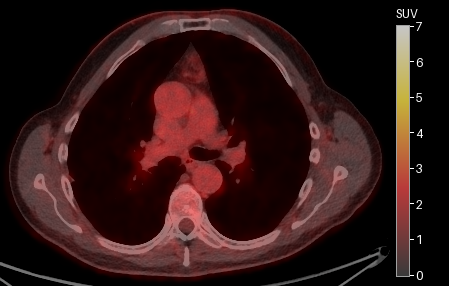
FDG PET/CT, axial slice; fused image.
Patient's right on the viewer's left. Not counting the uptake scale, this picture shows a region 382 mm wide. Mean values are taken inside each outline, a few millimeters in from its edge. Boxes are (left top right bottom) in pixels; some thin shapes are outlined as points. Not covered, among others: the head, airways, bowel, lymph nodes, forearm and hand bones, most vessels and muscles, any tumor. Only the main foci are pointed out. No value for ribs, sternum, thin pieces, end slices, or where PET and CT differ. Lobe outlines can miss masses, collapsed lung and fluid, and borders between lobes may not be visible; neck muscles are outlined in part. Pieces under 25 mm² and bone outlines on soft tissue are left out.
Thoracic level.
Left lower lobe, (207 150 309 240), SUVmean 0.5. The right lower lobe is at (73 163 184 245), SUVmean 0.5. Right middle lobe at (88 127 142 172). Left upper lobe, (193 30 309 154), SUVmean 0.4. Right upper lobe, outline 183,32 192,32 186,48 150,95 153,112 150,136 143,139 129,129 103,126 95,133 87,155 87,169 93,172 79,185 73,186 68,168 68,147 86,104 133,53 153,41, SUVmean 0.4. Aorta, (154 81 190 116) and (193 161 222 194), SUVmean 2.2. Pulmonary artery outline 199,97 207,99 214,109 218,137 229,147 244,147 244,159 231,163 198,138 175,152 150,158 153,149 184,127: SUVmean 2.1. The left deep back muscles are at (191 241 223 261), SUVmean 0.9. The right deep back muscles are at (154 241 182 260), SUVmean 1.1. Left scapula at outline 337,166 341,166 347,171 345,177 337,180 328,197 303,223 293,228 293,223 307,217 315,206 326,197 332,186 334,170. Right scapula at outline 38,174 43,176 46,188 55,199 59,214 68,223 78,226 81,231 76,231 65,223 56,212 50,195 45,190 34,186 34,180. The sternum is at (177 18 212 31). Vertebrae (parts of two levels) (165 186 218 246) and (184 248 188 265): SUVmean 1.9. Right ribs at (106 44 138 78) and (65 115 76 133) and (59 146 67 163) and (62 178 74 208) and outline 167,215 170,227 166,234 156,245 145,251 122,252 104,245 100,240 128,246 146,243 161,231. The left ribs are at (257 45 292 87) and (310 124 318 139) and (310 150 318 164) and (298 181 310 206) and outline 204,213 215,230 235,241 249,241 277,233 270,241 258,246 232,248 222,245 203,227 201,219.